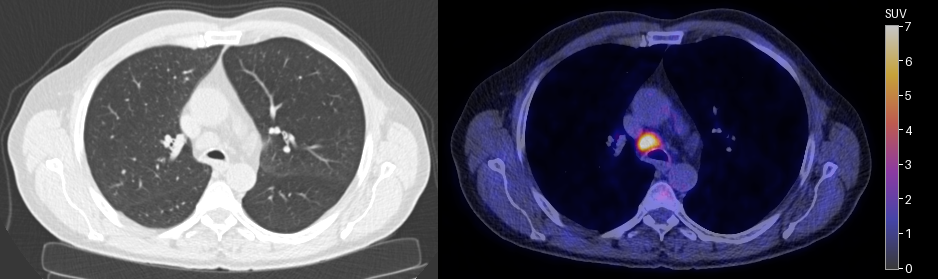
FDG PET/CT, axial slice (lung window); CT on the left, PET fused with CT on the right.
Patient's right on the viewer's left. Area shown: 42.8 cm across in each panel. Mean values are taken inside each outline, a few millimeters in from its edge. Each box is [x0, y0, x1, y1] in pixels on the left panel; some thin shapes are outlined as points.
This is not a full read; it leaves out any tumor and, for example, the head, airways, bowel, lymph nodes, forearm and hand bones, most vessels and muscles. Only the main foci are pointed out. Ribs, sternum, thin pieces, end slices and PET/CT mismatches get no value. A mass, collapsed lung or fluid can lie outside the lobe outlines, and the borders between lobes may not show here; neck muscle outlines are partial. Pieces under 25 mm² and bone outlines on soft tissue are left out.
The slice passes through the chest.
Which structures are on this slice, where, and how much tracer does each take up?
Structures:
Left lower lobe: [242, 169, 346, 233]; SUVmean 0.4
Right lower lobe: [120, 166, 212, 228]; SUVmean 0.4
Left upper lobe: [222, 37, 364, 187]; SUVmean 0.3
Right upper lobe: [84, 45, 223, 212]; SUVmean 0.3
Aorta: [190, 88, 229, 125] and [225, 163, 255, 192]; SUVmean 1.4
Left deep back muscles: [224, 231, 261, 255]; SUVmean 0.9
Right deep back muscles: [181, 229, 213, 252]; SUVmean 1.0
Left scapula: outline 385,162 392,164 394,169 377,183 370,207 352,226 347,235 342,237 341,234 347,225 359,218 369,206 373,195 372,187
Right scapula: outline 55,158 62,165 66,194 84,213 92,229 101,235 101,238 89,237 89,225 84,216 67,200 60,175 46,165 48,160
Sternum: [205, 30, 241, 45]
Vertebrae (parts of two levels): [201, 182, 236, 210] and [202, 216, 210, 221] and [225, 216, 235, 222] and [202, 220, 235, 239] and [239, 228, 253, 239]; SUVmean 1.9
Right ribs: outline 94,80 95,84 84,112 79,162 74,142 77,114 80,103 and [91, 191, 121, 225] and outline 198,205 202,208 202,214 195,223 176,237 161,237 163,233 190,219 196,212
Left ribs: [308, 42, 357, 82] and [358, 137, 372, 184] and outline 238,205 251,222 275,234 301,233 337,215 327,227 306,241 262,240 238,220 234,213
A focus of increased uptake lies in the chest, near the midline, next to the right upper lobe, at [193, 130, 220, 153]; peak above SUV 7, the top of the scale.